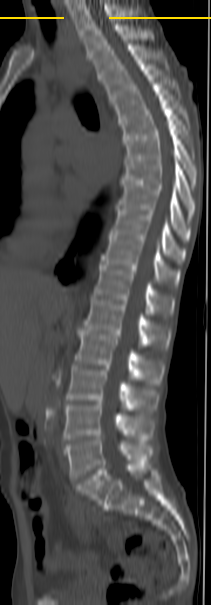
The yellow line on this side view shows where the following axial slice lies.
The slice is at T1.
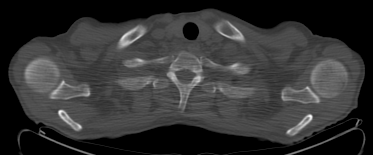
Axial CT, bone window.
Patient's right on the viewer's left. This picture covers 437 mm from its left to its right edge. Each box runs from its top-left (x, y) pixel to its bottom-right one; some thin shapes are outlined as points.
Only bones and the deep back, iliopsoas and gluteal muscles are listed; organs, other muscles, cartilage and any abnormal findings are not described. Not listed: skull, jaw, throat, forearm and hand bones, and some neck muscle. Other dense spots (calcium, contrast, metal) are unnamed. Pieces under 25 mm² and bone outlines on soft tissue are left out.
On this slice:
- T1 vertebra: (167, 52) to (203, 111)
- Part of T2: (153, 78) to (167, 87) and (202, 83) to (215, 92)
- Left 1st rib: (222, 62) to (247, 74) and (204, 60) to (216, 66)
- Left 2nd rib: (213, 82) to (253, 97)
- Right 1st rib: (124, 59) to (149, 67) and (154, 58) to (168, 62)
- Right 2nd rib: (118, 75) to (156, 88)
- Left clavicle: (216, 21) to (245, 42)
- Right clavicle: (117, 26) to (145, 50)
- Left humerus: (309, 58) to (347, 99)
- Right humerus: (24, 56) to (62, 95)
- Left scapula: (282, 85) to (323, 103) and (287, 114) to (313, 134)
- Right scapula: (46, 78) to (89, 99) and (57, 109) to (81, 130)
- Left deep back muscles: (189, 89) to (211, 113)
- Right deep back muscles: (155, 86) to (177, 109)